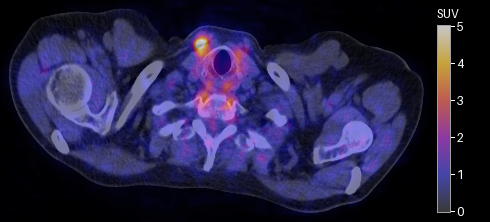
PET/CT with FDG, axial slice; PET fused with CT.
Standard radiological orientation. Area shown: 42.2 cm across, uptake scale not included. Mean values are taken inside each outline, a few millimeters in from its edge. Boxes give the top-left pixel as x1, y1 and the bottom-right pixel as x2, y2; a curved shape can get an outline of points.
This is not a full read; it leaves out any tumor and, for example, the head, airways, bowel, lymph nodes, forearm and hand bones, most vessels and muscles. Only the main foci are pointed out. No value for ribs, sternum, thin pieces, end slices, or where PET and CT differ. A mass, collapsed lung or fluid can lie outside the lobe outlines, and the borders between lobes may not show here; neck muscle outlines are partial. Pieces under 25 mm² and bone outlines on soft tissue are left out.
Level of the thoracic inlet.
Left thyroid lobe at x1=243 y1=62 x2=247 y2=74. Right thyroid lobe at x1=196 y1=68 x2=201 y2=74. Left deep back muscles, x1=217 y1=143 x2=244 y2=168, SUVmean 1.0. The right deep back muscles are at x1=174 y1=138 x2=204 y2=162, SUVmean 1.1. Left clavicle, x1=267 y1=63 x2=289 y2=91, SUVmean 0.6. The right clavicle is at outline 155,61 162,62 160,69 124,122 116,128 115,124 128,103 136,80, SUVmean 0.5. The right humerus is at x1=45 y1=64 x2=91 y2=114, SUVmean 0.4. The left scapula is at x1=314 y1=121 x2=372 y2=163 and x1=346 y1=165 x2=360 y2=193, SUVmean 1.1. Right scapula x1=64 y1=95 x2=116 y2=134 and x1=52 y1=130 x2=68 y2=153: SUVmean 0.8. Vertebrae (parts of two levels), x1=197 y1=95 x2=233 y2=119 and x1=174 y1=120 x2=204 y2=139 and x1=223 y1=126 x2=235 y2=130 and outline 199,128 204,129 213,138 223,131 235,131 219,141 209,170 203,167 207,160 208,149 203,138 197,133 and x1=236 y1=134 x2=252 y2=151, SUVmean 1.5. Right ribs: x1=153 y1=101 x2=175 y2=114 and x1=160 y1=120 x2=184 y2=135. Left ribs: x1=266 y1=109 x2=286 y2=125 and x1=248 y1=130 x2=269 y2=147.
Focal uptake in the lower neck, near the midline, at x1=193 y1=36 x2=209 y2=57: peak above SUV 5, the top of the scale. A focus of increased uptake lies in the lower neck, near the midline, next to the spine, at x1=199 y1=90 x2=208 y2=103; peak SUV 3.3 in this picture. A focus of increased uptake lies in the lower neck, left of the midline, next to the spine, at x1=227 y1=97 x2=233 y2=106; peak SUV 3.2 in this picture. There is a focus of increased uptake in the lower neck, left of the midline (peak SUV 3.0 in this picture), at x1=235 y1=51 x2=241 y2=64. Focal uptake in the lower neck, near the midline, at x1=223 y1=82 x2=230 y2=92: peak SUV 3.0 in this picture. Focal uptake in the lower neck, near the midline, at x1=207 y1=82 x2=210 y2=89: peak SUV 2.8 in this picture. At the edge of a vertebra, degenerative change or muscle can take up FDG; infection, inflammation or a tumor can look the same.